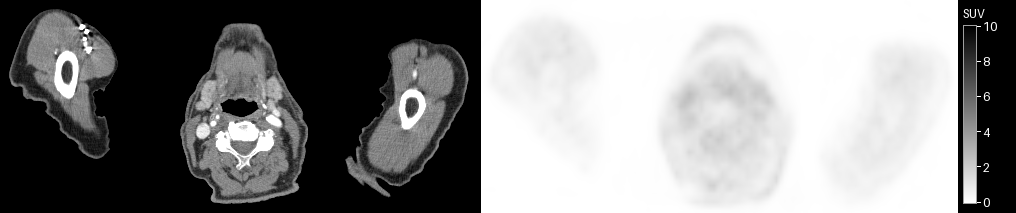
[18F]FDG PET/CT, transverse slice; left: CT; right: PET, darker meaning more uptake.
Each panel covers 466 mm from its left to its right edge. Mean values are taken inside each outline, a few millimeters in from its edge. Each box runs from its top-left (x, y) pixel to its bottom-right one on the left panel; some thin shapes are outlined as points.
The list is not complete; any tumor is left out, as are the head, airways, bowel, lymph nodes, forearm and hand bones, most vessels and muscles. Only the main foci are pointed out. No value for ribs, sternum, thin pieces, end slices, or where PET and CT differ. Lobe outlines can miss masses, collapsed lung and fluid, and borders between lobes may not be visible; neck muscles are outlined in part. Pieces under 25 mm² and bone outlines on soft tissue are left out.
Middle of the neck.
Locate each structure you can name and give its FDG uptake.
On this slice:
Left humerus: (399, 88) to (425, 128); SUVmean 0.6
Right humerus: (55, 48) to (77, 98); SUVmean 0.6
Cervical vertebrae (parts of two levels): (230, 122) to (258, 141) and (217, 131) to (227, 141) and (259, 131) to (272, 141) and outline (271, 140) (272, 145) (267, 150) (254, 153) (249, 159) (249, 165) (245, 164) (240, 168) (237, 167) (239, 160) (236, 156) (230, 152) (222, 152) (216, 145) (216, 142) (229, 143) (236, 153) (247, 156) (256, 147) (257, 142); SUVmean 1.4